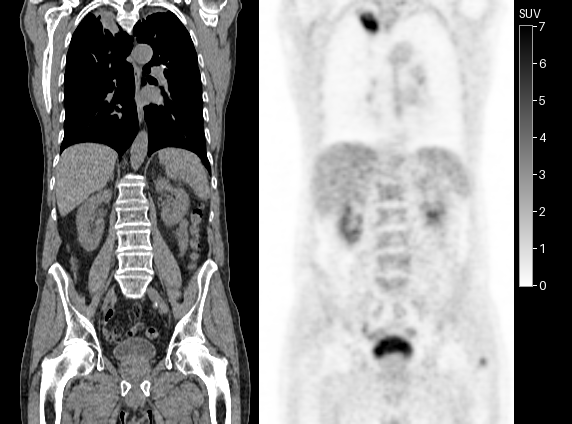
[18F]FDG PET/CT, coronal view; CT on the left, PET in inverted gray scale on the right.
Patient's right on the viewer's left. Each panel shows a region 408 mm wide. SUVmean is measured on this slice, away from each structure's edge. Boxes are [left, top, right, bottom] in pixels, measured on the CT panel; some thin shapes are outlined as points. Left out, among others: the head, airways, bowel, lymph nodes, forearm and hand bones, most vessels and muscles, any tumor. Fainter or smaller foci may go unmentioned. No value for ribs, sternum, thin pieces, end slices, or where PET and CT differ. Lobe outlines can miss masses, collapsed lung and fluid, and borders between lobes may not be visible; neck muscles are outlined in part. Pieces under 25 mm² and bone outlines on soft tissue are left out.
The plane lies in the middle of the trunk.
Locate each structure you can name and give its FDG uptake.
| Structure | Location | Uptake |
|---|---|---|
| right adrenal gland | [109, 173, 112, 181] | - |
| urinary bladder | [113, 338, 155, 359] | peak above SUV 7, the top of the scale |
| left kidney | [156, 178, 188, 224] | SUVmean 2.7 |
| right kidney | [76, 189, 109, 250] | SUVmean 2.8 |
| liver | [55, 143, 116, 217] | SUVmean 2.1 |
| left lower lobe | [145, 79, 209, 172] and [143, 64, 149, 72] | SUVmean 0.3 |
| right lower lobe | [60, 64, 137, 157] | SUVmean 0.4 |
| right middle lobe | [65, 94, 67, 108] | - |
| left upper lobe | [133, 11, 201, 91] | SUVmean 0.3 |
| right upper lobe | [63, 13, 132, 87] | SUVmean 0.3 |
| spleen | [157, 148, 209, 198] | SUVmean 1.9 |
| aorta | [129, 131, 147, 170] and [133, 45, 152, 63] | SUVmean 1.4 |
| left iliac vein | outline 148,285 156,289 156,292 166,304 167,314 164,314 159,309 157,302 147,294 146,287 | SUVmean 1.2 |
| right iliac vein | [101, 285, 114, 310] | - |
| pulmonary artery | [152, 68, 165, 82] | - |
| left gluteus medius | [210, 274, 231, 346] | SUVmean 0.8 |
| right gluteus medius | [32, 278, 54, 354] | SUVmean 0.9 |
| left gluteus minimus | [202, 296, 221, 350] | SUVmean 1.0 |
| right gluteus minimus | [47, 295, 64, 350] | SUVmean 1.2 |
| left iliopsoas | outline 152,204 156,230 169,251 178,272 179,301 183,299 187,283 195,274 198,283 198,294 189,310 183,316 174,314 173,306 157,273 156,246 152,239 153,221 149,215 | SUVmean 0.9 |
| right iliopsoas | outline 112,212 114,247 111,271 95,309 91,316 86,318 71,303 68,289 71,283 77,295 86,302 91,301 89,276 96,257 106,239 | SUVmean 0.9 |
| left ilium and acetabulum | outline 207,259 211,259 217,269 209,280 205,299 203,300 200,321 203,336 202,346 190,344 177,354 174,352 170,356 170,369 168,369 165,365 165,358 173,337 174,328 187,314 187,311 192,309 198,299 198,276 | SUVmean 1.0 |
| left pubic bone | [140, 379, 149, 395] | - |
| right ilium and acetabulum | outline 53,263 57,263 64,272 68,301 75,310 83,315 95,332 95,339 103,362 102,369 96,369 98,358 95,355 91,355 81,348 66,348 63,342 67,323 65,308 63,307 57,283 48,273 49,266 | SUVmean 0.9 |
| right pubic bone | [121, 379, 130, 395] | - |
| left clavicle | [174, 0, 180, 3] | - |
| right clavicle | [62, 0, 78, 7] | - |
| left femur | [176, 341, 230, 423] | SUVmean 0.5 |
| right femur | [40, 343, 93, 423] | SUVmean 0.5 |
| left humerus | [198, 0, 225, 12] | SUVmean 0.2 |
| left scapula | [199, 8, 217, 25] and [185, 0, 189, 3] | SUVmean 0.9 |
| right scapula | outline 62,2 65,2 71,8 68,14 59,19 51,38 48,83 50,108 47,112 42,85 43,54 48,42 45,13 49,8 59,8 and [31, 0, 40, 3] | SUVmean 0.9 |
| vertebrae (parts of 9 levels) | [120, 0, 125, 1] and [131, 0, 136, 1] and [107, 0, 146, 22] and [120, 23, 134, 31] and [127, 174, 142, 177] and [116, 182, 146, 202] and [114, 206, 150, 228] and [116, 229, 151, 250] and [116, 251, 152, 273] and [115, 276, 150, 297] | SUVmean 2.0 |
| right ribs | outline 95,0 103,0 105,3 103,5 90,8 75,25 77,15 80,11 and [65, 34, 69, 46] and [61, 56, 64, 68] and [58, 75, 62, 85] and [59, 94, 62, 102] and [60, 111, 64, 121] and [58, 131, 62, 142] and [53, 156, 58, 166] and [51, 176, 53, 188] and [51, 208, 54, 219] | - |
| left ribs | outline 148,0 161,0 166,6 177,9 186,23 183,23 170,8 165,7 164,5 148,5 and [190, 32, 196, 46] and [198, 56, 203, 67] and [201, 73, 205, 85] and [203, 94, 207, 102] and [203, 109, 207, 121] and [204, 129, 209, 142] and [207, 152, 212, 162] and [212, 176, 216, 188] and [209, 212, 212, 220] | - |
On PET there is increased uptake at [168, 212, 177, 217], in or next to the left kidney (peak SUV 4.5 in this picture). On PET there is increased uptake at [84, 218, 85, 224] and [93, 231, 97, 234], in or next to the right kidney (highest among them: peak SUV 4.3 in this picture).
A focus of increased uptake lies in the chest, right of the midline, next to the right upper lobe and the spine, at [100, 11, 119, 33]; peak above SUV 7, the top of the scale.